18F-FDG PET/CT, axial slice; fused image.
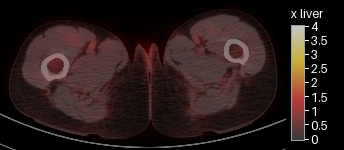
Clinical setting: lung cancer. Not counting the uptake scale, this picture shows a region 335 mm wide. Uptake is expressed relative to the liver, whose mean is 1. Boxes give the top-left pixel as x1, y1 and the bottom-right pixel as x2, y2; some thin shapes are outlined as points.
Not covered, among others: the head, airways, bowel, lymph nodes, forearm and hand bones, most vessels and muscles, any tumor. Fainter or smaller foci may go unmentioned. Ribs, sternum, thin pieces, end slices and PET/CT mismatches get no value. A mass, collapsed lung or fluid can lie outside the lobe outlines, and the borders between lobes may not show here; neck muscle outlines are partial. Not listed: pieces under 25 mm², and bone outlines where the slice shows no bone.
Level of the upper thighs, below the pelvic bones.
[{"structure": "left gluteus maximus", "location": "x1=194 y1=78 x2=237 y2=113", "uptake": "mean uptake 0.3 times the liver's"}, {"structure": "right gluteus maximus", "location": "x1=51 y1=88 x2=104 y2=120", "uptake": "mean uptake 0.3 times the liver's"}, {"structure": "left femur", "location": "x1=224 y1=39 x2=248 y2=63", "uptake": "mean uptake 0.4 times the liver's"}, {"structure": "right femur", "location": "x1=41 y1=53 x2=68 y2=80", "uptake": "mean uptake 0.5 times the liver's"}]